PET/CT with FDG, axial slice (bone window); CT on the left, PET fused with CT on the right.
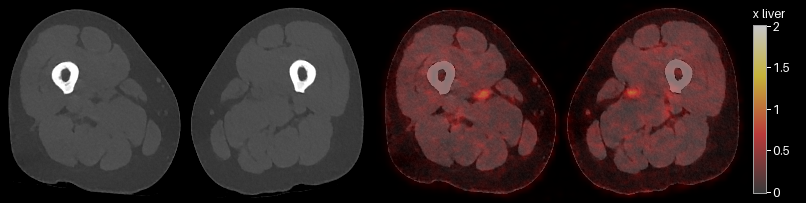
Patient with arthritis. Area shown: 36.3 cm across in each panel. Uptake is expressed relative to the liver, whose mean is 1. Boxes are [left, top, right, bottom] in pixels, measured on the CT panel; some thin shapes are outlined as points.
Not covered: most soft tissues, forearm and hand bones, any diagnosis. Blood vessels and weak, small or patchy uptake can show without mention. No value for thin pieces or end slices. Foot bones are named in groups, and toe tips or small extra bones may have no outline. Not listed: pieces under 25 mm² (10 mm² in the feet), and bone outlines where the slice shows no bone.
Thighs.
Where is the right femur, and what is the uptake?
At [51, 60, 79, 93]; mean uptake 0.2 times the liver's.
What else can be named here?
Left femur: [289, 58, 317, 93]; mean uptake 0.2 times the liver's